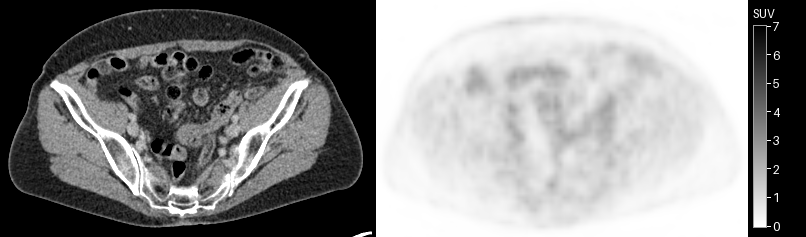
FDG PET/CT, axial slice; CT on the left, PET in inverted gray scale on the right.
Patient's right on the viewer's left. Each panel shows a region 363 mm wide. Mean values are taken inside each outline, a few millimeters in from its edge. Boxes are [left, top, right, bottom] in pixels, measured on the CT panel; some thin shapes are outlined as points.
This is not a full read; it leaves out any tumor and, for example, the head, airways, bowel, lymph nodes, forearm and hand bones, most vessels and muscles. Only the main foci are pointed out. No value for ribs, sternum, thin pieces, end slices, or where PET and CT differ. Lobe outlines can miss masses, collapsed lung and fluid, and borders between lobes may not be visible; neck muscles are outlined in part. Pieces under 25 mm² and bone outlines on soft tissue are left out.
The slice passes through the pelvis.
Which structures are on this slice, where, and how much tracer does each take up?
Outlined structures:
- Left iliac artery: [232, 114, 237, 121]
- Right iliac artery: [129, 112, 136, 121]
- Left iliac vein: [226, 122, 239, 136]
- Right iliac vein: [128, 122, 139, 136]
- Left gluteus maximus: outline 291,152 313,154 313,164 268,185 250,198 227,207 224,205 269,163; SUVmean 0.6
- Right gluteus maximus: outline 54,155 73,155 100,169 140,197 148,211 137,210 119,199 61,178 49,162; SUVmean 0.6
- Left gluteus medius: [266, 92, 327, 158]; SUVmean 0.9
- Right gluteus medius: [38, 102, 107, 164]; SUVmean 0.9
- Left gluteus minimus: outline 306,88 313,88 316,94 299,119 274,138 272,135 288,121 298,97; SUVmean 0.9
- Right gluteus minimus: outline 51,91 59,95 71,118 93,139 87,138 61,118 57,106 49,98
- Left iliopsoas: outline 291,72 299,75 299,81 285,91 270,116 256,127 244,127 238,118 238,106 259,99; SUVmean 0.9
- Right iliopsoas: [71, 82, 127, 131]; SUVmean 0.9
- Left ilium: outline 300,80 307,80 307,85 300,91 287,121 268,137 250,173 231,191 229,174 238,162 238,148 244,135 264,123 286,91; SUVmean 1.1
- Right ilium: outline 54,80 73,89 95,122 116,132 128,143 139,172 137,188 129,187 118,176 100,140 78,124 60,92 52,87; SUVmean 1.1
- Sacrum: outline 135,152 150,174 151,190 160,199 168,196 172,186 182,189 194,186 197,195 207,199 220,188 228,174 228,191 213,208 198,207 194,213 180,215 165,207 152,207 140,193 141,172; SUVmean 1.1